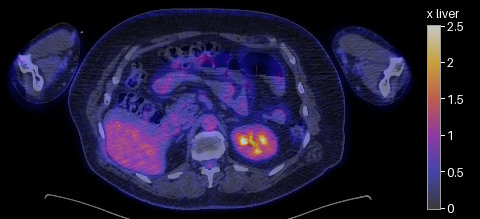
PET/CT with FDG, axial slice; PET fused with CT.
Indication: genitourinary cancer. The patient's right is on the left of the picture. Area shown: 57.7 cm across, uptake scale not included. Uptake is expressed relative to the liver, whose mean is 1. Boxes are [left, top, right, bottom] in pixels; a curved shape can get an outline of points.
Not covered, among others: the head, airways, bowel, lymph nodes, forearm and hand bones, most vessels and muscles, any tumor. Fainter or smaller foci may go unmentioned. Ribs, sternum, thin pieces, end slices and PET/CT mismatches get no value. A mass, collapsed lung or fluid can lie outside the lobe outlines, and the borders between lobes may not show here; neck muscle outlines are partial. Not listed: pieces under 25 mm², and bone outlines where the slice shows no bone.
Abdomen.
| Structure | Location | Uptake |
|---|---|---|
| left adrenal gland | [225, 118, 236, 122] | - |
| right adrenal gland | [176, 134, 183, 141] | - |
| left kidney | [231, 125, 276, 159] | mean uptake 1.4 times the liver's |
| liver | [103, 107, 171, 174] | mean uptake on this slice 0.9 times the whole liver's mean |
| pancreas | [168, 96, 196, 123] | mean uptake 0.6 times the liver's |
| aorta | [201, 115, 216, 129] | mean uptake 0.9 times the liver's |
| inferior vena cava | [182, 120, 191, 129] | - |
| left deep back muscles | [215, 169, 262, 191] | mean uptake 0.2 times the liver's |
| right deep back muscles | [157, 173, 206, 195] | mean uptake 0.2 times the liver's |
| left humerus | [379, 58, 403, 96] | mean uptake 0.2 times the liver's |
| right humerus | [19, 55, 42, 90] | mean uptake 0.4 times the liver's |
| vertebrae (parts of two levels) | [195, 133, 211, 137] and [192, 147, 222, 160] and [202, 168, 218, 186] | - |
| right ribs | [113, 77, 117, 83] and [104, 93, 110, 104] and [99, 124, 103, 137] and [169, 172, 181, 178] and [136, 173, 149, 182] | - |
| left ribs | [298, 82, 303, 92] and [303, 106, 306, 114] and [304, 134, 308, 146] and [269, 164, 283, 174] and [234, 165, 247, 170] | - |
Increased uptake in or close to the left kidney lies at [240, 137, 247, 144], [250, 137, 255, 144] and [260, 137, 265, 143]; brightest of these: peak over 2.5 x liver, where the scale ends.